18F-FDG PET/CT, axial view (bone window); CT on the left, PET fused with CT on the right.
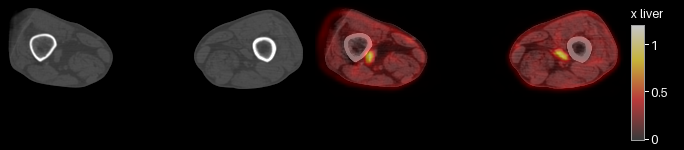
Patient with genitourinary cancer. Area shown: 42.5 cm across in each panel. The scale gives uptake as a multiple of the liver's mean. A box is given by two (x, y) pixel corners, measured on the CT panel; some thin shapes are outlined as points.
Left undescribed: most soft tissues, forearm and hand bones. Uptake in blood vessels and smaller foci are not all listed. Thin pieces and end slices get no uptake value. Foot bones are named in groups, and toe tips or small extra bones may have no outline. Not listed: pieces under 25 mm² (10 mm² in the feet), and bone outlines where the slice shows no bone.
Thighs.
Left femur (252, 36)-(276, 62): mean uptake 0.1 times the liver's. Right femur (29, 33)-(56, 61): mean uptake 0.1 times the liver's.